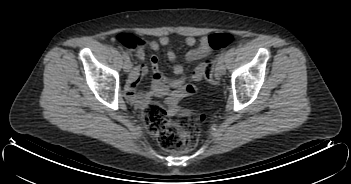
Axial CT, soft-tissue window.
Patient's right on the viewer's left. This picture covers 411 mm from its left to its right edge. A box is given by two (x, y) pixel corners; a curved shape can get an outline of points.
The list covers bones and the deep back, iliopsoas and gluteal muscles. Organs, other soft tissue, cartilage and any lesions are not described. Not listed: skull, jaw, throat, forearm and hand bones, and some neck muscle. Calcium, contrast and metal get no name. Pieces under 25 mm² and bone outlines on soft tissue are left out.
Pelvis.
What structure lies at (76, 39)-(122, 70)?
Right iliopsoas.
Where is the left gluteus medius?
At (255, 57)-(305, 111).
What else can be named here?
Right gluteus medius: (43, 60)-(80, 107)
Right gluteus minimus: outline (66, 53) (72, 55) (95, 100) (82, 94) (69, 79) (63, 63)
Right gluteus maximus: outline (45, 101) (108, 119) (129, 133) (152, 155) (149, 157) (125, 151) (92, 136) (58, 126) (47, 117)
Coccyx or lowest sacrum: outline (200, 149) (202, 151) (188, 158) (185, 164) (168, 164) (167, 160) (155, 156) (155, 154) (158, 154) (166, 157) (182, 157) (195, 154)
Left gluteus maximus: outline (303, 104) (306, 113) (297, 125) (258, 136) (224, 153) (210, 151) (218, 139) (242, 122)
Left ilium and acetabulum: (232, 48)-(268, 110)
Left gluteus minimus: outline (277, 53) (284, 58) (281, 76) (266, 98) (253, 106)
Right ilium: (79, 49)-(118, 109)
Left iliopsoas: (224, 36)-(274, 69)